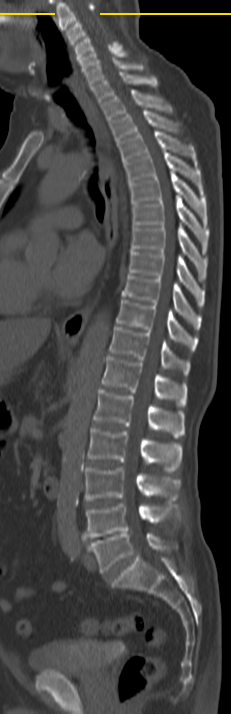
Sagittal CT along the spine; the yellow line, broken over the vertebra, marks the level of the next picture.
Level: C2.
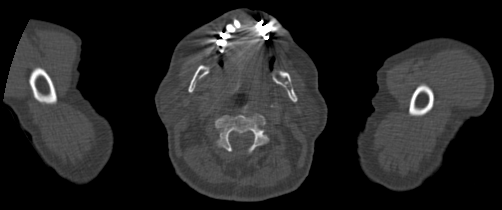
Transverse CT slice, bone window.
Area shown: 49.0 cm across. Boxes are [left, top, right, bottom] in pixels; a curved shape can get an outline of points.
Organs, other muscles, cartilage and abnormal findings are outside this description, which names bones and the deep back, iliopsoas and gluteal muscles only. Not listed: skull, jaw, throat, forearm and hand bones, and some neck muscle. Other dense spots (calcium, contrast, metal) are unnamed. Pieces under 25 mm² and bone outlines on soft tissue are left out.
Labeled structures:
- C2 vertebra: [215, 114, 268, 152]
- Left humerus: [409, 84, 433, 117]
- Right humerus: [29, 67, 56, 104]